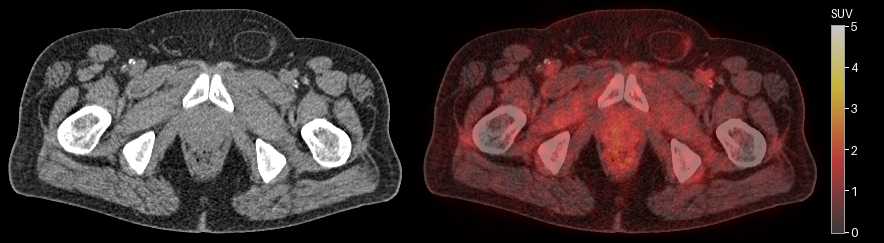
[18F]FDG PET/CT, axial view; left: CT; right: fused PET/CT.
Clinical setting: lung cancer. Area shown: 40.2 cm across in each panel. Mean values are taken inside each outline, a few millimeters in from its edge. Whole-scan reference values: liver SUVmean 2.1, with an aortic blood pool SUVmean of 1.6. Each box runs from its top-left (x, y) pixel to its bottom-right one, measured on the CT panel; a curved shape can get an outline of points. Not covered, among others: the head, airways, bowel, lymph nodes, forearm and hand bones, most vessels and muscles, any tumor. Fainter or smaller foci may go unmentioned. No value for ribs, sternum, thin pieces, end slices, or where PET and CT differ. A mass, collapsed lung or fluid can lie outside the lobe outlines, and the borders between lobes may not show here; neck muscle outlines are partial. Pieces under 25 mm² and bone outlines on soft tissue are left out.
Pelvic level.
| Structure | Location | Uptake |
|---|---|---|
| left gluteus maximus | (237, 168) to (373, 218) | SUVmean about 0.6 |
| right gluteus maximus | (43, 153) to (176, 213) | SUVmean about 0.6 |
| left iliopsoas | (303, 93) to (325, 118) | SUVmean about 0.7 |
| right iliopsoas | (89, 76) to (116, 104) | SUVmean about 0.9 |
| left ischium | (255, 139) to (285, 182) | SUVmean about 1.0 |
| left pubic bone | (209, 74) to (233, 113) | SUVmean about 1.3 |
| right ischium | (123, 131) to (154, 173) | SUVmean about 1.1 |
| right pubic body | (183, 74) to (208, 108) | SUVmean about 1.2 |
| left femur | (301, 119) to (350, 167) | SUVmean about 0.6 |
| right femur | (57, 105) to (110, 153) | SUVmean about 0.6 |